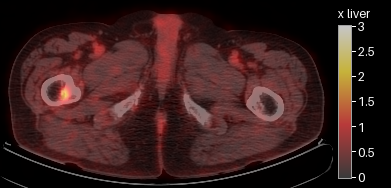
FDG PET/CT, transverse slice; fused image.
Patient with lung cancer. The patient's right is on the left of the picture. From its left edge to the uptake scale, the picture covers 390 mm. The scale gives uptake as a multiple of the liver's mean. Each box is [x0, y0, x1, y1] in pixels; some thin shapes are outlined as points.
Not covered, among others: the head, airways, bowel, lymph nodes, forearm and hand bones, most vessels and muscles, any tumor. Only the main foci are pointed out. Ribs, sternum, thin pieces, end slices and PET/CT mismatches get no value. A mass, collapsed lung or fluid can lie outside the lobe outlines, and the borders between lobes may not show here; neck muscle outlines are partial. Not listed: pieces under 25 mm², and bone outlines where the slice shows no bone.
Pelvis.
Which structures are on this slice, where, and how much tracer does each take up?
[{"structure": "left gluteus maximus", "location": "[192, 126, 283, 163]", "uptake": "mean uptake 0.3 times the liver's"}, {"structure": "right gluteus maximus", "location": "[40, 117, 126, 162]", "uptake": "mean uptake 0.4 times the liver's"}, {"structure": "left iliopsoas", "location": "[249, 76, 257, 85]"}, {"structure": "left inferior pubic (ischiopubic) ramus and ischium", "location": "[183, 92, 210, 125]"}, {"structure": "right inferior pubic (ischiopubic) ramus and ischium", "location": "[110, 89, 140, 117]"}, {"structure": "left femur", "location": "[247, 86, 283, 121]", "uptake": "mean uptake 0.3 times the liver's"}, {"structure": "right femur", "location": "[41, 74, 80, 106]", "uptake": "mean uptake 0.7 times the liver's"}]